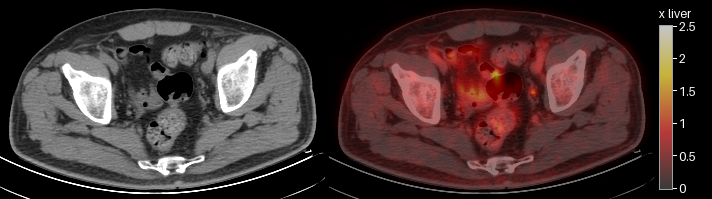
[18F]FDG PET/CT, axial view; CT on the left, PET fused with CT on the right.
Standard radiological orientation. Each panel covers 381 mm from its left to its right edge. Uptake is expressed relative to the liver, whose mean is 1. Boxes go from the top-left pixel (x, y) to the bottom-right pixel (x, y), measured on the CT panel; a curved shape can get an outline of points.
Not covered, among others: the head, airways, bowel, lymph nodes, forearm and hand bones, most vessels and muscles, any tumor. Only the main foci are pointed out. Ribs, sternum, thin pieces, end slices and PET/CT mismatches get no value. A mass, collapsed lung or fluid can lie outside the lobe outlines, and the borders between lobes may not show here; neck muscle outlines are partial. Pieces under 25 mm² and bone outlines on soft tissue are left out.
Pelvic level.
Outlined structures:
- Left external iliac or femoral artery: (208, 50) to (216, 60)
- Right external iliac or femoral artery: (100, 54) to (108, 62)
- Left external iliac vein: (201, 59) to (212, 73)
- Right external iliac or femoral vein: (107, 59) to (117, 72)
- Left gluteus maximus: (204, 118) to (295, 169); mean uptake 0.2 times the liver's
- Right gluteus maximus: (35, 131) to (139, 175); mean uptake 0.2 times the liver's
- Left gluteus medius: (245, 64) to (296, 125); mean uptake 0.3 times the liver's
- Right gluteus medius: (23, 83) to (64, 133); mean uptake 0.3 times the liver's
- Left gluteus minimus: outline (268, 58) (273, 58) (278, 63) (273, 81) (263, 98) (254, 107) (245, 109); mean uptake 0.3 times the liver's
- Right gluteus minimus: outline (49, 73) (57, 77) (61, 90) (84, 115) (84, 120) (71, 117) (55, 104) (45, 85) (44, 79); mean uptake 0.4 times the liver's
- Left iliopsoas: (218, 35) to (266, 65); mean uptake 0.2 times the liver's
- Right iliopsoas: (53, 53) to (106, 77); mean uptake 0.3 times the liver's
- Left ilium and acetabulum: (218, 50) to (256, 112); mean uptake 0.5 times the liver's
- Right ilium and acetabulum: (62, 64) to (110, 123); mean uptake 0.6 times the liver's
- Sacrum: (139, 155) to (203, 174); mean uptake 0.3 times the liver's